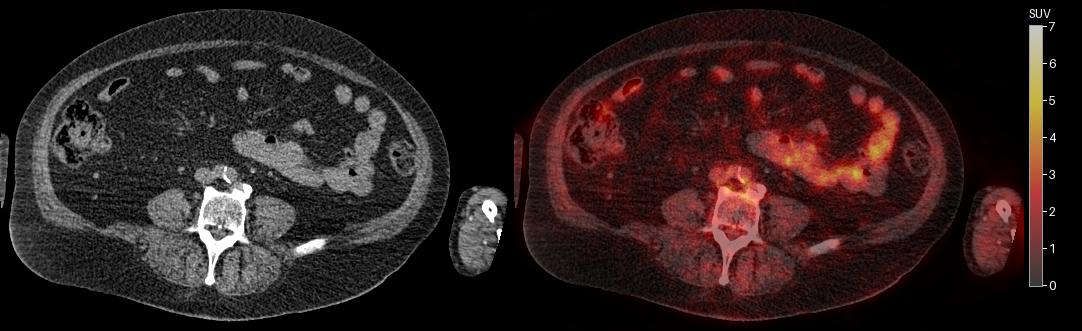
PET/CT with FDG, transverse slice; left: CT; right: fused PET/CT.
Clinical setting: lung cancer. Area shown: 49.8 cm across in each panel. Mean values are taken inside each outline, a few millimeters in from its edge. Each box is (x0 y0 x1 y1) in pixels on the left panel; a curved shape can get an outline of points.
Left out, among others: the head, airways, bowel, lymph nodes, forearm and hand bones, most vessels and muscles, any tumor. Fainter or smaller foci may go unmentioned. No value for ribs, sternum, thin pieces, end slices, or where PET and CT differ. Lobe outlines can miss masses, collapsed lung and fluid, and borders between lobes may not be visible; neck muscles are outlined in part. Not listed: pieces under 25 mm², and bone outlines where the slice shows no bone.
Level of the iliac crests.
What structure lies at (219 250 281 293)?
Left paraspinal muscles, mean SUV 1.2.
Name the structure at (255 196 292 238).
Left psoas muscle, mean SUV 1.2.
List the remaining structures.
Right paraspinal muscles: (147 239 206 284); mean SUV 0.9
Right common iliac artery: (213 165 226 175)
Left common iliac artery: (226 170 235 180)
Right psoas muscle: (150 190 189 226); mean SUV 1.2
Vertebra: (189 187 248 284); mean SUV 2.0
Left iliac bone: (293 237 328 255)
IVC: (195 168 215 181)